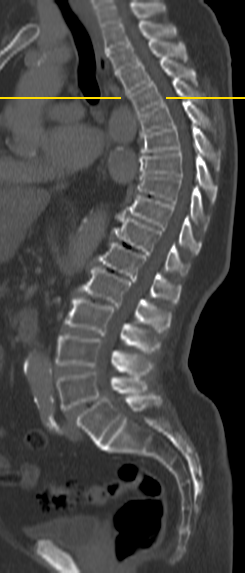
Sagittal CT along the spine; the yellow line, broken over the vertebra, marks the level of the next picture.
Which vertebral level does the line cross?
The line crosses the T5 vertebral body.
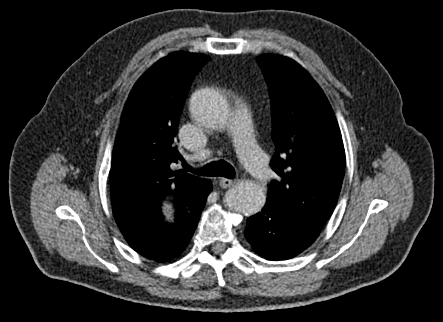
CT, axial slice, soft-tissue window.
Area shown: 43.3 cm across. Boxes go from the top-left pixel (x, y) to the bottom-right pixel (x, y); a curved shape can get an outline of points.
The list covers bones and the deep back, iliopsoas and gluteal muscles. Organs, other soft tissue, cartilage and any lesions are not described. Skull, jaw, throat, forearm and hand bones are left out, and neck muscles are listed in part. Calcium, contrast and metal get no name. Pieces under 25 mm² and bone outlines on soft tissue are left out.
On this slice:
- T5 vertebra: (197, 204) to (236, 245) and (207, 255) to (235, 285)
- Part of T6: (222, 249) to (252, 271) and (182, 264) to (199, 276) and (199, 252) to (212, 262)
- Left 4th rib: outline (339, 114) (346, 126) (350, 151) (352, 152) (352, 176) (350, 180) (344, 140) (337, 120)
- Left 5th rib: (325, 200) to (344, 239)
- Left 6th rib: outline (235, 239) (243, 249) (267, 261) (313, 256) (293, 270) (259, 272) (239, 254) (234, 245)
- Right 4th rib: (99, 144) to (110, 214)
- Right 5th rib: (114, 238) to (139, 262)
- Right 6th rib: outline (195, 241) (200, 246) (195, 259) (175, 277) (157, 270) (159, 267) (176, 263) (188, 255)
- Sternum: (205, 38) to (244, 54)
- Left scapula: outline (375, 199) (387, 203) (382, 209) (369, 215) (360, 233) (347, 248) (317, 267) (316, 264) (319, 261) (333, 256) (355, 236) (371, 202)
- Right scapula: outline (60, 206) (68, 206) (77, 214) (91, 250) (101, 259) (114, 265) (117, 270) (111, 270) (89, 250) (84, 242) (82, 229) (75, 220) (57, 215) (56, 209)
- Left deep back muscles: (225, 267) to (259, 286)
- Right deep back muscles: (182, 267) to (215, 290)